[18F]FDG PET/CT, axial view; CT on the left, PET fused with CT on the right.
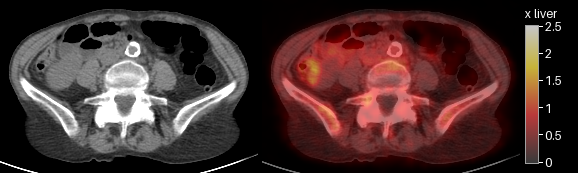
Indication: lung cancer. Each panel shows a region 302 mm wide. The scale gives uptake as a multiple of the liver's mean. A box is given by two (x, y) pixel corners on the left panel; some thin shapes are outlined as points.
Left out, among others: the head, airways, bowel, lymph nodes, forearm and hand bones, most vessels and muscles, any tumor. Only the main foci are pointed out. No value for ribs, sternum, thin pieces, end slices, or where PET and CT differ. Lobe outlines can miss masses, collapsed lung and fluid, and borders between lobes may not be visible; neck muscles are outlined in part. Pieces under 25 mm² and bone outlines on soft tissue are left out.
Lower abdomen, at the iliac crests.
On this slice:
Right kidney: (46, 61)-(76, 89)
Aorta: (129, 44)-(137, 52)
Left deep back muscles: (130, 123)-(171, 150); mean uptake 0.4 times the liver's
Right deep back muscles: (79, 116)-(119, 151); mean uptake 0.4 times the liver's
Right gluteus medius: (41, 105)-(55, 118)
Left psoas: (152, 62)-(174, 89); mean uptake 0.4 times the liver's
Right psoas: (77, 58)-(100, 88); mean uptake 0.5 times the liver's
Left ilium: outline (233, 82) (235, 86) (226, 96) (198, 111) (180, 133) (175, 129) (174, 120) (184, 107); mean uptake 1.0 times the liver's
Right ilium: outline (22, 78) (72, 114) (77, 125) (74, 134) (69, 135) (58, 117) (25, 91) (20, 82); mean uptake 1.0 times the liver's
Vertebrae (parts of two levels): (106, 60)-(147, 82) and outline (143, 87) (141, 90) (146, 95) (163, 98) (166, 103) (149, 105) (147, 119) (129, 123) (123, 136) (120, 121) (105, 121) (102, 125) (103, 105) (84, 102) (110, 88); mean uptake 1.0 times the liver's